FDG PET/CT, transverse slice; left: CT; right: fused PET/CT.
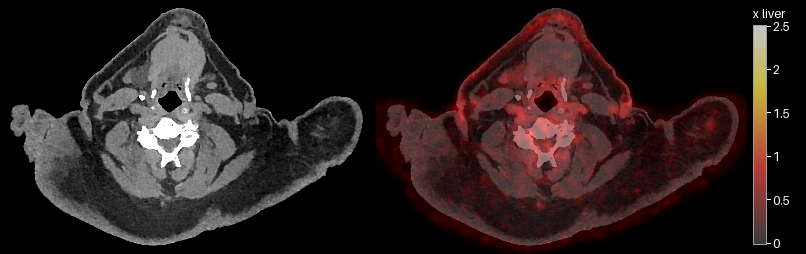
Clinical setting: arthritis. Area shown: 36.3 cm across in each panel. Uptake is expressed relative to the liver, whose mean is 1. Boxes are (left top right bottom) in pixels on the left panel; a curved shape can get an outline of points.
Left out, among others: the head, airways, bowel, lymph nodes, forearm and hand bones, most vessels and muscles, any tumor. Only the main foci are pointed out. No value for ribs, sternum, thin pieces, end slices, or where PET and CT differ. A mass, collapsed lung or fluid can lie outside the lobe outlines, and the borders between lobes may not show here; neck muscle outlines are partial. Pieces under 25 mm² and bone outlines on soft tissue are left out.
Middle of the neck.
The cervical vertebrae (parts of two levels) are at (153 118 197 138) and outline 142,126 148,130 146,137 154,136 155,143 167,153 171,153 181,143 181,139 191,138 195,133 198,137 192,145 178,149 180,165 169,160 161,166 161,153 157,149 142,146 138,140 and (184 130 191 135), mean uptake 0.5 times the liver's.